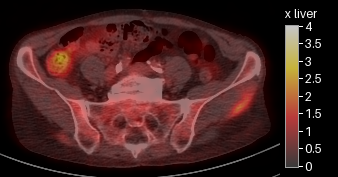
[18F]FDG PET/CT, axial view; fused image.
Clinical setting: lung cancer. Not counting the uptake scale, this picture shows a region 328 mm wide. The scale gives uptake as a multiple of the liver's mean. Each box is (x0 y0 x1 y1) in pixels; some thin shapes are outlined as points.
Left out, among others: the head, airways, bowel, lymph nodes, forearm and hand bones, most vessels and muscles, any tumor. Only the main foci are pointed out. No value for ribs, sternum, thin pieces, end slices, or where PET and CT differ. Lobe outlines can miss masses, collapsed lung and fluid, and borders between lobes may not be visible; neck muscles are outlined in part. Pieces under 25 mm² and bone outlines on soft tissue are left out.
The slice passes through the pelvis.
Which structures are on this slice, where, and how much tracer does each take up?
| Structure | Location | Uptake |
|---|---|---|
| left iliac artery | (147 60 162 72) | - |
| right iliac artery | (116 57 129 71) | - |
| left iliac vein | (134 63 151 75) | - |
| right iliac vein | (105 67 115 80) | - |
| left deep back muscles | (147 146 167 157) | - |
| right deep back muscles | (100 143 128 157) | mean uptake 0.5 times the liver's |
| left gluteus maximus | (197 127 219 142) | - |
| right gluteus maximus | (54 133 72 145) | - |
| left gluteus medius | (197 77 258 129) | mean uptake 0.6 times the liver's |
| right gluteus medius | outline 19,73 51,93 63,105 72,119 73,126 70,130 65,130 37,108 19,81 | mean uptake 0.5 times the liver's |
| left psoas | (165 58 190 85) | mean uptake 0.5 times the liver's |
| left iliacus | outline 239,63 241,65 237,75 227,85 197,97 189,95 195,87 224,78 | mean uptake 0.4 times the liver's |
| right psoas | (81 56 104 82) | mean uptake 0.4 times the liver's |
| right iliacus | outline 40,71 49,78 62,80 75,87 79,90 80,96 70,96 49,84 43,79 | - |
| left ilium | outline 249,51 255,53 259,59 258,73 206,102 196,116 190,143 178,152 171,138 173,129 182,120 185,101 204,99 226,88 239,74 | mean uptake 0.8 times the liver's |
| right ilium | outline 27,46 31,49 32,63 43,80 67,98 85,102 87,120 98,134 96,146 90,153 78,144 74,136 76,128 69,106 54,90 28,76 18,66 18,53 | mean uptake 0.9 times the liver's |
| sacrum | (86 91 184 157) | mean uptake 1.0 times the liver's |
| vertebra | (112 76 154 91) | mean uptake 0.8 times the liver's |
Further areas of uptake in the abdomen or pelvis: (54 53 67 66); peak uptake 2.7 times the liver's mean.